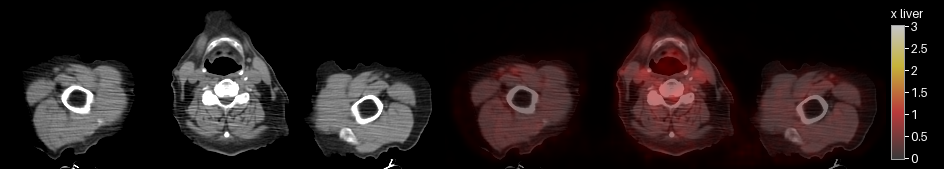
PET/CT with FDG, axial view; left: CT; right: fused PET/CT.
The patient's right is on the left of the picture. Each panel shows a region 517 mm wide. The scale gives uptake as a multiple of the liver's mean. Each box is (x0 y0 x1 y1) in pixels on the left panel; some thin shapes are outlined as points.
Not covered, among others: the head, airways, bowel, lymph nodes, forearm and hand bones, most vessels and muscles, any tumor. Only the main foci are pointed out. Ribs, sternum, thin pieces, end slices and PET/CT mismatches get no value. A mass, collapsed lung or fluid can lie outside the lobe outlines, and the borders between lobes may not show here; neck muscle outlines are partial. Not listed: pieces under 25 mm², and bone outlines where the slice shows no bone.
The slice passes through the middle of the neck.
Left humerus, (352 94 383 123), about 0.2 x liver. Right humerus, (61 85 91 112), about 0.1 x liver. Left scapula at (344 129 352 139). Cervical vertebrae (parts of two levels): (215 79 237 95) and outline 206,91 209,91 225,106 229,105 236,96 244,93 247,93 248,99 245,102 237,102 225,108 213,101 204,103 202,99.